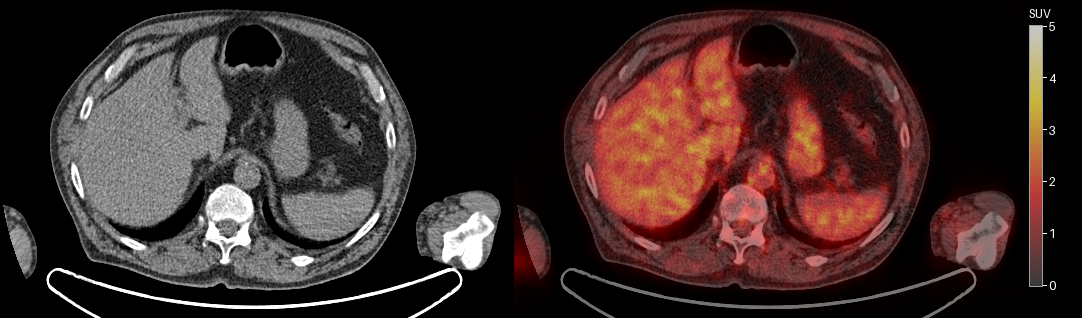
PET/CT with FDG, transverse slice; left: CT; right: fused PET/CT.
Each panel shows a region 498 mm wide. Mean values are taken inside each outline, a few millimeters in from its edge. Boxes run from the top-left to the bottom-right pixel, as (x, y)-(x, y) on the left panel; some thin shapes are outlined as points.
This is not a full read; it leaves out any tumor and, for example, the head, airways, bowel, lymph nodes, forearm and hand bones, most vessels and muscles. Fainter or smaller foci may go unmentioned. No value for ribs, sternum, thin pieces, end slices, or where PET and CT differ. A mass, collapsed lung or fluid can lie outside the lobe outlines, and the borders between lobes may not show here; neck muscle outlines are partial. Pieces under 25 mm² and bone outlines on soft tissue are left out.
Level of the lung bases and upper abdomen.
| Structure | Location | Uptake |
|---|---|---|
| liver | (80, 36)-(230, 226) | SUVmean about 2.1 |
| left lower lobe | outline (264, 203) (267, 204) (267, 209) (273, 222) (286, 235) (294, 240) (307, 243) (307, 246) (298, 245) (277, 234) (264, 215) | - |
| right lower lobe | outline (200, 189) (199, 206) (174, 234) (159, 239) (140, 239) (121, 231) (151, 234) (182, 212) | - |
| spleen | (281, 189)-(373, 240) | SUVmean about 1.9 |
| stomach | (218, 24)-(283, 74) and (269, 100)-(308, 177) | SUVmean about 1.1 |
| aorta | (234, 161)-(260, 188) | SUVmean about 1.9 |
| inferior vena cava | (192, 146)-(207, 159) | - |
| portal and splenic vein | (317, 172)-(331, 185) and (178, 115)-(188, 126) | - |
| left deep back muscles | (232, 244)-(293, 277) | SUVmean about 0.9 |
| right deep back muscles | (149, 240)-(217, 271) | SUVmean about 0.8 |
| left humerus | (442, 213)-(492, 260) | SUVmean about 0.4 |
| vertebrae (parts of two levels) | (203, 184)-(253, 245) and outline (212, 235) (222, 236) (226, 240) (239, 236) (245, 240) (247, 245) (238, 243) (232, 246) (228, 252) (228, 262) (223, 263) (221, 262) (223, 250) (216, 242) (212, 242) (210, 237) (208, 239) | - |
| right ribs | (81, 96)-(93, 117) and (72, 163)-(82, 197) and (120, 238)-(143, 248) | - |
| left ribs | (386, 123)-(394, 145) and (348, 212)-(379, 245) and (292, 257)-(313, 265) | - |